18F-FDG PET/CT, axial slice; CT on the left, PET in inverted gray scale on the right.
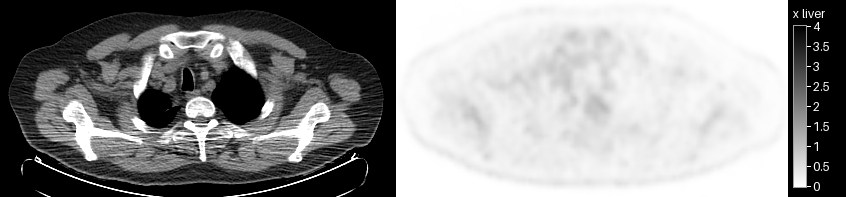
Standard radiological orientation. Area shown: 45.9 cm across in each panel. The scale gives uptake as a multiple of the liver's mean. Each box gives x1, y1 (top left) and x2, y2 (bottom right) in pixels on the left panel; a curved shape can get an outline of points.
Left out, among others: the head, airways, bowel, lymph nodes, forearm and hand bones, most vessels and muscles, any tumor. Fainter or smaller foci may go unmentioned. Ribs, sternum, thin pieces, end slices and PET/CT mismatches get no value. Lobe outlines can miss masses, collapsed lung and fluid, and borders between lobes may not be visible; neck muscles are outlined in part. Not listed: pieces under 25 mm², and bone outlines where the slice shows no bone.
Lower neck and top of the chest.
The right lower lobe is at x1=151 y1=121 x2=168 y2=127. Left upper lobe x1=212 y1=66 x2=262 y2=123: mean uptake 0.2 times the liver's. Right upper lobe x1=139 y1=89 x2=178 y2=125: mean uptake 0.3 times the liver's. The left deep back muscles are at x1=206 y1=132 x2=228 y2=157, mean uptake 0.4 times the liver's. Right deep back muscles, x1=170 y1=134 x2=196 y2=157, mean uptake 0.4 times the liver's. Left clavicle at x1=211 y1=43 x2=223 y2=56. The right clavicle is at x1=158 y1=43 x2=172 y2=57. The left scapula is at outline 316,103 323,103 327,107 329,117 314,125 312,139 301,152 301,158 291,160 289,158 298,141 285,135 271,135 294,128, mean uptake 0.5 times the liver's. Right scapula outline 70,101 79,102 96,127 127,134 138,141 116,135 95,136 90,141 95,158 87,159 75,139 76,125 63,116 63,110: mean uptake 0.7 times the liver's. The sternum is at x1=164 y1=31 x2=218 y2=47. Vertebrae (parts of two levels) x1=186 y1=97 x2=214 y2=116 and x1=208 y1=120 x2=216 y2=125 and x1=185 y1=121 x2=193 y2=126 and outline 215,124 205,134 203,142 205,159 202,160 200,158 201,150 197,137 185,125 204,129 and x1=220 y1=129 x2=230 y2=137 and x1=173 y1=132 x2=184 y2=140: mean uptake 0.9 times the liver's. Right ribs: outline 148,61 151,63 145,87 138,97 136,97 134,86 143,77 144,69 and x1=134 y1=118 x2=147 y2=131 and x1=160 y1=126 x2=176 y2=143. The left ribs are at x1=232 y1=52 x2=255 y2=77 and x1=260 y1=101 x2=272 y2=118 and x1=223 y1=122 x2=246 y2=136.